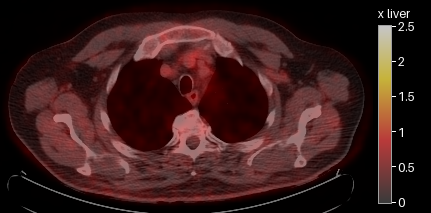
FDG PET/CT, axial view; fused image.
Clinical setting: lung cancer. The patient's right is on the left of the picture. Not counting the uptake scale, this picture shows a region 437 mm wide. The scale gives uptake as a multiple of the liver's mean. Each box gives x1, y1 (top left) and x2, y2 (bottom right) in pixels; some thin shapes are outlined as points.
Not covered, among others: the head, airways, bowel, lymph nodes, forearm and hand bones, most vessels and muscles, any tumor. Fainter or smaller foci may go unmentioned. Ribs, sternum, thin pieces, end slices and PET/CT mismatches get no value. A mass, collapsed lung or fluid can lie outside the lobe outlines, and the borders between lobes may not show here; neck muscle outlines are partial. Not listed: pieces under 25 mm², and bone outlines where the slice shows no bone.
Thoracic level.
Structures:
Left upper lobe: x1=199 y1=58 x2=266 y2=142; mean uptake 0.3 times the liver's
Right upper lobe: x1=107 y1=59 x2=189 y2=150; mean uptake 0.3 times the liver's
Left deep back muscles: x1=198 y1=153 x2=223 y2=173; mean uptake 0.3 times the liver's
Right deep back muscles: x1=162 y1=154 x2=189 y2=176; mean uptake 0.4 times the liver's
Left scapula: outline 317,104 321,112 306,123 305,139 300,147 305,164 295,165 299,155 295,144 276,144 264,148 251,159 266,145 279,139 284,140 293,134 297,130 302,111; mean uptake 0.3 times the liver's
Right scapula: outline 58,113 70,115 76,134 92,151 115,153 127,163 128,170 125,170 117,158 106,155 89,158 87,162 90,172 80,172 78,168 86,161 86,152 71,137 68,126 54,120
Sternum: x1=158 y1=25 x2=211 y2=44
Vertebrae (parts of two levels): x1=176 y1=110 x2=205 y2=130 and outline 192,130 202,131 204,138 218,151 205,150 193,159 188,153 171,153 180,143 181,135
Right ribs: x1=134 y1=49 x2=145 y2=60 and x1=107 y1=67 x2=118 y2=92 and x1=101 y1=112 x2=109 y2=129 and x1=168 y1=130 x2=178 y2=145 and x1=113 y1=141 x2=136 y2=157
Left ribs: x1=223 y1=42 x2=241 y2=64 and x1=259 y1=74 x2=271 y2=95 and x1=267 y1=111 x2=274 y2=125 and x1=206 y1=127 x2=225 y2=149 and x1=236 y1=139 x2=261 y2=151